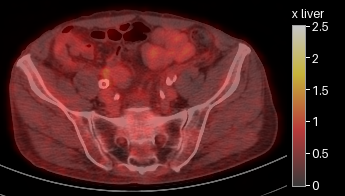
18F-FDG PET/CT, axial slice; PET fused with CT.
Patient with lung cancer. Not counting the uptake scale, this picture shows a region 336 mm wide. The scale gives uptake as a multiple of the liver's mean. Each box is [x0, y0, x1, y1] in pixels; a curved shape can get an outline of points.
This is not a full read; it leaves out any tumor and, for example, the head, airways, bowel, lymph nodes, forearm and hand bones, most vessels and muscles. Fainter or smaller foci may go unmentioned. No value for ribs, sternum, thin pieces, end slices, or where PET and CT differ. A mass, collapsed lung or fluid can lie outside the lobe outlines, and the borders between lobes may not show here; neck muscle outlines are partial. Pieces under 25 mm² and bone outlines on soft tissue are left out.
Pelvis.
The left iliac artery is at [167, 73, 175, 83]. The right iliac artery is at [99, 79, 108, 88]. The left iliac vein is at [164, 88, 176, 101]. Right iliac vein at [99, 90, 112, 102]. The right deep back muscles are at [114, 166, 133, 175]. The left gluteus maximus is at outline 252,124 257,126 258,131 254,140 246,147 208,163 196,164 213,144, mean uptake 0.5 times the liver's. The right gluteus maximus is at [30, 132, 88, 170], mean uptake 0.4 times the liver's. Left gluteus medius outline 254,67 261,75 261,96 255,114 215,138 204,140 205,131 213,117 246,91: mean uptake 0.4 times the liver's. The right gluteus medius is at outline 17,86 37,104 62,119 74,132 76,143 66,144 30,125 22,116 14,98 13,90, mean uptake 0.5 times the liver's. The left gluteus minimus is at outline 246,58 250,62 250,72 244,90 232,102 217,109 216,106 237,87. Right gluteus minimus at outline 21,74 25,77 30,87 42,99 53,106 53,108 36,101 27,93 20,79. The left iliopsoas is at [175, 51, 235, 104], mean uptake 0.3 times the liver's. Right iliopsoas, [39, 68, 97, 110], mean uptake 0.5 times the liver's. The left ilium is at outline 240,44 247,46 250,51 241,64 235,89 209,110 194,154 178,170 173,169 188,118 187,111 204,103 223,85, mean uptake 0.5 times the liver's. Right ilium outline 26,55 29,55 52,95 75,111 90,113 91,129 100,142 106,168 97,165 86,155 75,126 65,113 31,88 27,76 17,65: mean uptake 0.6 times the liver's. Sacrum [91, 107, 186, 173]: mean uptake 0.5 times the liver's.